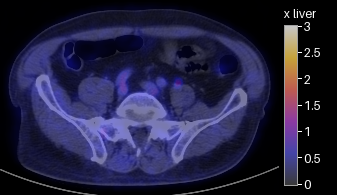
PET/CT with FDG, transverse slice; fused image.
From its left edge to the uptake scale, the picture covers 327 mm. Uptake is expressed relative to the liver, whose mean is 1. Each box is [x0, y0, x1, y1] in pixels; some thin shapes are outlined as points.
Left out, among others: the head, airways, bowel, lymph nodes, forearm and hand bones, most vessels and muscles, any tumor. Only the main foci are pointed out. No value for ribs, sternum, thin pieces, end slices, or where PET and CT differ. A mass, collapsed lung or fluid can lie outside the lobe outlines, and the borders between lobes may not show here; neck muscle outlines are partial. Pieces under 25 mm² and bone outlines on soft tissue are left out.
Pelvic level.
[{"structure": "left iliac artery", "location": "[156, 77, 165, 87]"}, {"structure": "right iliac artery", "location": "[116, 69, 131, 84]"}, {"structure": "left iliac vein", "location": "[141, 81, 156, 93]"}, {"structure": "right iliac vein", "location": "[117, 84, 127, 95]"}, {"structure": "left deep back muscles", "location": "[143, 143, 169, 171]", "uptake": "mean uptake 0.4 times the liver's"}, {"structure": "right deep back muscles", "location": "[108, 143, 134, 170]", "uptake": "mean uptake 0.5 times the liver's"}, {"structure": "left gluteus medius", "location": "[187, 111, 241, 156]", "uptake": "mean uptake 0.3 times the liver's"}, {"structure": "right gluteus medius", "location": "[33, 99, 89, 154]", "uptake": "mean uptake 0.4 times the liver's"}, {"structure": "left iliopsoas", "location": "[169, 85, 229, 119]", "uptake": "mean uptake 0.3 times the liver's"}, {"structure": "right iliopsoas", "location": "[53, 78, 112, 117]", "uptake": "mean uptake 0.4 times the liver's"}, {"structure": "left ilium", "location": "outline 236,89 245,93 245,104 200,130 187,144 181,159 174,162 172,149 186,122 215,117 226,106", "uptake": "mean uptake 0.4 times the liver's"}, {"structure": "right ilium", "location": "outline 42,74 48,77 52,93 65,112 76,118 92,120 106,153 102,163 92,159 93,150 79,129 51,109 40,96 36,80", "uptake": "mean uptake 0.5 times the liver's"}, {"structure": "sacrum", "location": "[93, 117, 184, 146]", "uptake": "mean uptake 0.5 times the liver's"}, {"structure": "vertebra", "location": "[117, 93, 165, 117]", "uptake": "mean uptake 0.5 times the liver's"}]